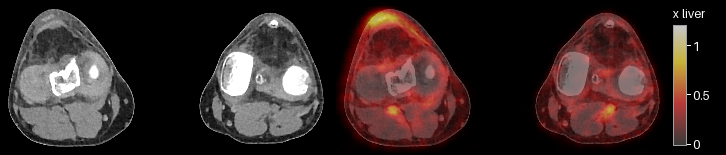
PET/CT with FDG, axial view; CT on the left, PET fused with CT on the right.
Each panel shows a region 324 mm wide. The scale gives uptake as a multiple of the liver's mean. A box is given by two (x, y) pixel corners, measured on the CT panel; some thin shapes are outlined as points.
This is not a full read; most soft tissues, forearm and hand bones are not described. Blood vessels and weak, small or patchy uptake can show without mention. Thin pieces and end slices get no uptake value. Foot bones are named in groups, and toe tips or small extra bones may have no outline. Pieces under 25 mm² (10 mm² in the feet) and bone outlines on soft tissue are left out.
Knee region.
Outlined structures:
Left femur: (221, 49)-(255, 96) and (279, 63)-(309, 96); mean uptake 0.1 times the liver's
Right femur: (87, 58)-(105, 82)
Left patella: (270, 20)-(277, 24)
Right tibia: (46, 55)-(88, 96); mean uptake 0.1 times the liver's